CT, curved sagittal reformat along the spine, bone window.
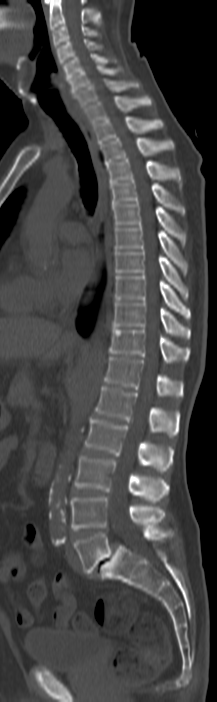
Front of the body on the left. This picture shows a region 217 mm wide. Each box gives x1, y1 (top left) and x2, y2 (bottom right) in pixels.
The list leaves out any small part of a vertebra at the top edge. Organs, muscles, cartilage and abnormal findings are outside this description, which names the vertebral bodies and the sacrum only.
Vertebral levels from the top down:
C2: x1=50 y1=0 x2=64 y2=29 (only partly shown)
C3: x1=53 y1=30 x2=68 y2=43
C4: x1=57 y1=45 x2=72 y2=59
C5: x1=65 y1=60 x2=80 y2=75
C6: x1=70 y1=74 x2=88 y2=89
C7: x1=78 y1=88 x2=95 y2=103
T1: x1=87 y1=105 x2=105 y2=120
T2: x1=95 y1=123 x2=113 y2=140
T3: x1=103 y1=141 x2=124 y2=160
T4: x1=108 y1=162 x2=131 y2=181
T5: x1=111 y1=183 x2=136 y2=202
T6: x1=112 y1=204 x2=141 y2=224
T7: x1=115 y1=228 x2=142 y2=248
T8: x1=115 y1=252 x2=144 y2=272
T9: x1=115 y1=276 x2=145 y2=299
T10: x1=114 y1=303 x2=145 y2=326
T11: x1=110 y1=330 x2=145 y2=353
T12: x1=107 y1=357 x2=142 y2=386
L1: x1=98 y1=387 x2=134 y2=419
L2: x1=86 y1=420 x2=125 y2=452
L3: x1=75 y1=457 x2=114 y2=488
L4: x1=70 y1=498 x2=107 y2=528
L5: x1=75 y1=534 x2=109 y2=571
Sacrum and coccyx: x1=101 y1=543 x2=190 y2=689